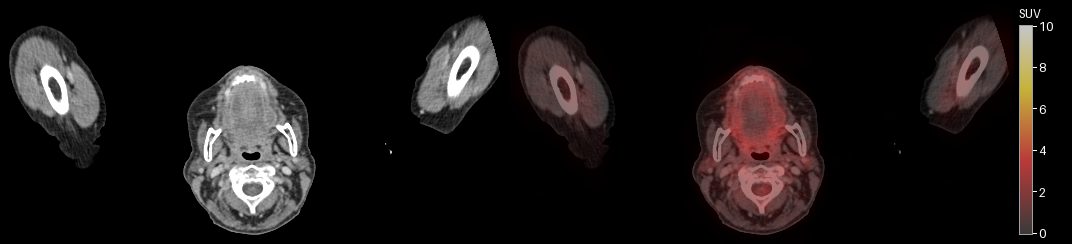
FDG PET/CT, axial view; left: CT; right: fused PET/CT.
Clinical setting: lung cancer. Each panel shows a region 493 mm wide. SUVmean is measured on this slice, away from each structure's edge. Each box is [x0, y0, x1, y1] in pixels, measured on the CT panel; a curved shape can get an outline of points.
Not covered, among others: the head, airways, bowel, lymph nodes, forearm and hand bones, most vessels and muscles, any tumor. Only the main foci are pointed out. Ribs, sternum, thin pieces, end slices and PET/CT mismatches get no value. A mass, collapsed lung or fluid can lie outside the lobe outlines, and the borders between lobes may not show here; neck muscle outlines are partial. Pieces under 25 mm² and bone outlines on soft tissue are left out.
Level of the upper cervical spine.
| Structure | Location | Uptake |
|---|---|---|
| left humerus | [447, 45, 479, 97] | SUVmean about 1.0 |
| right humerus | [40, 63, 68, 114] | SUVmean about 1.0 |
| cervical vertebra | [229, 166, 274, 212] | SUVmean about 1.8 |
Focal uptake at the level of the upper neck, right of the midline, in front of the spine, at [231, 137, 243, 149]: peak SUV 2.8 in this picture.